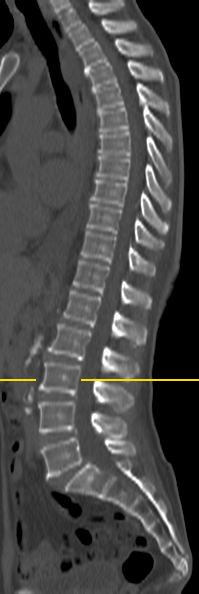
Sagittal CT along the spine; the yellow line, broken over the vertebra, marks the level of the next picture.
The slice is at L3.
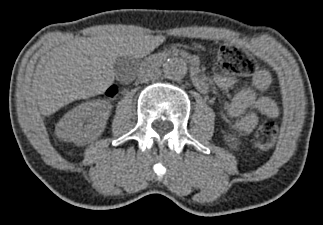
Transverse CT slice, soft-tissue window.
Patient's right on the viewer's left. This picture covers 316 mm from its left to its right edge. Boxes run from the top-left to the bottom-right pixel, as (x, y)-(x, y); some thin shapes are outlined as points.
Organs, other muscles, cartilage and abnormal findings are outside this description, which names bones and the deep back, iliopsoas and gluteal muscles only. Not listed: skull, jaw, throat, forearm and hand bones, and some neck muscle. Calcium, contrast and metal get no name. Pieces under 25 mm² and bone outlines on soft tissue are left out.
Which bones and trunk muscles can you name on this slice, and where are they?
Part of L2: (155, 163)-(164, 173). The L3 vertebra is at (113, 83)-(209, 153). Left paraspinal muscles: (168, 151)-(224, 196). Right paraspinal muscles at (91, 146)-(154, 192). Left psoas muscle: (191, 96)-(212, 139). Right psoas muscle: (113, 92)-(134, 131).